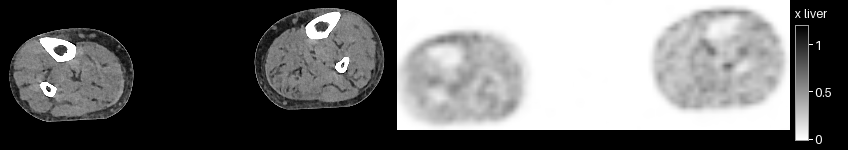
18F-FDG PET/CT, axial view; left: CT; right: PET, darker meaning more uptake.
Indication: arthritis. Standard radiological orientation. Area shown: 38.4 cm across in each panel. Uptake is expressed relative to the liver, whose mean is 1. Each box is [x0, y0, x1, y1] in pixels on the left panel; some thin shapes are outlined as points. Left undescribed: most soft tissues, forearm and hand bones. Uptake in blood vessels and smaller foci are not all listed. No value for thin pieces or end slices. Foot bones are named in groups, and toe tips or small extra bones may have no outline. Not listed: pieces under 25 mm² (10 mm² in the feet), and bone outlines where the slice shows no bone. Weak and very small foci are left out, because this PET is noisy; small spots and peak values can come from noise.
Lower legs.
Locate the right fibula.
At [40, 82, 56, 96].
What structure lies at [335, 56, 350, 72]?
Left fibula.
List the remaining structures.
Left tibia: [306, 11, 340, 39]; mean uptake 0.1 times the liver's
Right tibia: [40, 36, 76, 61]; mean uptake 0.3 times the liver's